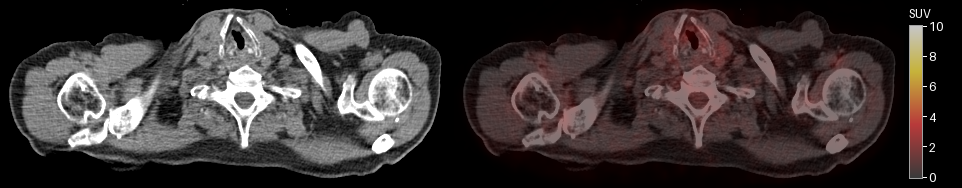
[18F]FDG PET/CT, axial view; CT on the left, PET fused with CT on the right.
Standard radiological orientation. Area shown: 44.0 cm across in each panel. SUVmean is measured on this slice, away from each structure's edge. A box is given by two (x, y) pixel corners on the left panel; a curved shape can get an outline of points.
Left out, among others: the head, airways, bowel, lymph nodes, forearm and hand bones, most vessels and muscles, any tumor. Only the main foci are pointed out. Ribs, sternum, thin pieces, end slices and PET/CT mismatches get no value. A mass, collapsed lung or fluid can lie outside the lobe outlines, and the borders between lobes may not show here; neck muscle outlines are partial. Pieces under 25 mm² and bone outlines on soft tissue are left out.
Level of the thoracic inlet.
Structures:
Left deep back muscles: (251, 113)-(278, 138); SUVmean about 0.6
Right deep back muscles: (205, 110)-(235, 135); SUVmean about 0.5
Left clavicle: outline (296, 44) (306, 48) (316, 61) (323, 80) (322, 87) (299, 57); SUVmean about 0.7
Right clavicle: outline (155, 82) (137, 123) (119, 136) (111, 132) (110, 109) (122, 107) (146, 94); SUVmean about 0.6
Left humerus: (367, 68)-(411, 119); SUVmean about 0.3
Right humerus: (57, 72)-(105, 125); SUVmean about 0.6
Left scapula: (337, 82)-(384, 120) and (373, 134)-(393, 153); SUVmean about 0.7
Right scapula: (69, 114)-(109, 146); SUVmean about 0.5
Vertebrae (parts of two levels): (230, 66)-(261, 84) and outline (228, 83) (237, 88) (250, 88) (259, 83) (261, 89) (275, 99) (250, 120) (246, 146) (242, 146) (236, 117) (221, 102) (202, 98) (205, 91) (226, 90); SUVmean about 0.8
Right rib: (191, 85)-(207, 95)
Left rib: (272, 87)-(299, 98)